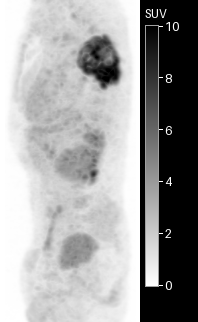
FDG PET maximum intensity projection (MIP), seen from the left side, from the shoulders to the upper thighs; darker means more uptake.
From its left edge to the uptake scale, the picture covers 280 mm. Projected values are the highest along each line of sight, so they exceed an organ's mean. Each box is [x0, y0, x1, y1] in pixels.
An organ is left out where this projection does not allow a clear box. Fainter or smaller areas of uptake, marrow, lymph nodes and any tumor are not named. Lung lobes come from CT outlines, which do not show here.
[{"structure": "heart", "location": "[20, 63, 83, 130]", "uptake": "peak SUV 3.7 in this picture"}, {"structure": "urinary bladder", "location": "[57, 234, 96, 276]", "uptake": "peak SUV 5.1 in this picture"}, {"structure": "kidney region", "location": "[69, 130, 107, 193]", "uptake": "peak SUV 8.1 in this picture"}]
An area of increased uptake lies at the level of the chest, covering [69, 32, 121, 91]; peak above SUV 10, the top of the scale. Focal uptake at the level of the chest, at [70, 12, 78, 19]: peak SUV 3.5 in this picture. There is a focus of increased uptake at the level of the chest (peak SUV 3.4 in this picture), at [61, 32, 76, 42]. There is a focus of increased uptake at the level of the chest (peak SUV 3.2 in this picture), at [52, 35, 60, 43].